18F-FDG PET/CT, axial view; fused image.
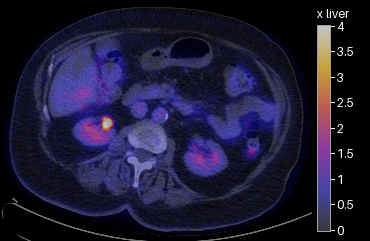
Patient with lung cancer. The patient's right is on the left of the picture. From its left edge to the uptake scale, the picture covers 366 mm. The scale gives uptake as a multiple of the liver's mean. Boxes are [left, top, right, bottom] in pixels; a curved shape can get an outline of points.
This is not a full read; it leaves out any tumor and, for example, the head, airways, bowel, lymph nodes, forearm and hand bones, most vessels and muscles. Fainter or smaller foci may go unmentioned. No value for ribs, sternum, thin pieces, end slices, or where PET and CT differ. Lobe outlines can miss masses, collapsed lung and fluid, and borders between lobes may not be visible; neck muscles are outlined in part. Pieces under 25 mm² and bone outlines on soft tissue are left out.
Abdominal level.
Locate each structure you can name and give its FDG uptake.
Structures:
- Gallbladder: [96, 38, 117, 55]; mean uptake 0.5 times the liver's
- Left kidney: [183, 139, 227, 175]; mean uptake 1.1 times the liver's
- Right kidney: [73, 117, 114, 145]; mean uptake 1.5 times the liver's
- Liver: [49, 47, 96, 116]; mean uptake on this slice 0.8 times the whole liver's mean
- Pancreas: [134, 83, 165, 99]; mean uptake 0.7 times the liver's
- Stomach: [141, 37, 212, 69]; mean uptake 0.2 times the liver's
- Aorta: [152, 107, 167, 122]
- Inferior vena cava: [131, 102, 146, 116]
- Left deep back muscles: [142, 171, 189, 205]; mean uptake 0.3 times the liver's
- Right deep back muscles: [81, 160, 131, 192]; mean uptake 0.4 times the liver's
- Left psoas: [165, 142, 172, 163]
- Right psoas: [110, 128, 126, 148]
- Vertebra: [129, 128, 165, 152] and outline 129,157 135,158 139,163 148,162 150,164 150,168 142,169 139,172 136,186 134,186 135,168 134,165 128,161
- Right ribs: [48, 64, 52, 75] and [44, 106, 47, 117]
Increased uptake in or close to the right kidney lies at [101, 117, 112, 129]; peak above 4 times the liver's mean, the top of the scale.